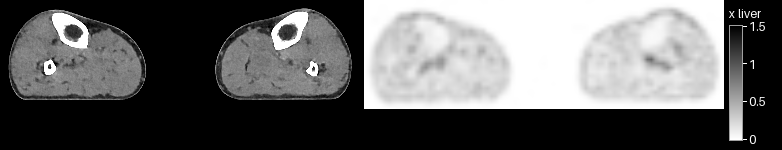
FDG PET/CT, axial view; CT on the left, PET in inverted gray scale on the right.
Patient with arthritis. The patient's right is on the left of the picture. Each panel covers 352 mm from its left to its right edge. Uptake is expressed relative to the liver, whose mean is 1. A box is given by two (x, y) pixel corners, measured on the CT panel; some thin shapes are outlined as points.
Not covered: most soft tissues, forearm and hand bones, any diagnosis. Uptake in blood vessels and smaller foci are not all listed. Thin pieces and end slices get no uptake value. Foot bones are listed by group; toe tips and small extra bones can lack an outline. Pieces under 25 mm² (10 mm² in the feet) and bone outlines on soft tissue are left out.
Lower legs.
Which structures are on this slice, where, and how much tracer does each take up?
| Structure | Location | Uptake |
|---|---|---|
| left fibula | (308, 61)-(317, 76) | - |
| right fibula | (43, 60)-(55, 74) | - |
| left tibia | (271, 11)-(308, 50) | mean uptake 0.1 times the liver's |
| right tibia | (53, 12)-(87, 48) | mean uptake 0.1 times the liver's |